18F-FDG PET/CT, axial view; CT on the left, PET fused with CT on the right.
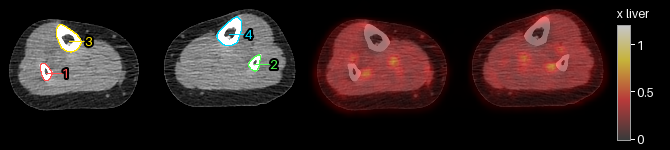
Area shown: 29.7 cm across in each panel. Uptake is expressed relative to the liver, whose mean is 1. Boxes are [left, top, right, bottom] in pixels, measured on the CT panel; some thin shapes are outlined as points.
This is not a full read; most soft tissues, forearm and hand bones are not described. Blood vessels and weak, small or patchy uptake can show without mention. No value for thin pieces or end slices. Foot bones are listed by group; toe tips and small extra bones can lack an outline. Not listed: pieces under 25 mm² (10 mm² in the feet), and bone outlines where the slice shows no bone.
The slice passes through the lower legs.
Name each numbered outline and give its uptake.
1: right fibula
2: left fibula
3: right tibia, mean uptake 0.1 times the liver's
4: left tibia, mean uptake 0.1 times the liver's